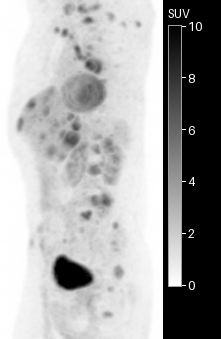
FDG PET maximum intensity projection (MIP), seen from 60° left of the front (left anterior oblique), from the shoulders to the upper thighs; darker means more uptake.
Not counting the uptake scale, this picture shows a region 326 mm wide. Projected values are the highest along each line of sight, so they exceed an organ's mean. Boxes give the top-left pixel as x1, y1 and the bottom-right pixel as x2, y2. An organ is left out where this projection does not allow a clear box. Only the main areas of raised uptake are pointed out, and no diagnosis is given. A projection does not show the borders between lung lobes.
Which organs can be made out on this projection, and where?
The heart is at x1=46 y1=64 x2=108 y2=117, SUV up to 7.4 here. Liver x1=13 y1=86 x2=97 y2=167: around SUV 2.6 as projected. Spleen x1=102 y1=116 x2=131 y2=150: around SUV 1.9 as projected. Left kidney x1=95 y1=134 x2=126 y2=188: SUV up to 5.3 here. Right kidney, x1=62 y1=138 x2=92 y2=189, SUV up to 4.8 here.
Increased uptake in the chest, near the midline covers x1=71 y1=43 x2=103 y2=74 (SUV up to 7.7 here). Focal uptake over the spine, at x1=90 y1=194 x2=112 y2=207: SUV up to 6.5 here. There is a focus of increased uptake over the spine (SUV up to 6.4 here), at x1=80 y1=211 x2=92 y2=221. Focal uptake over the spine, at x1=80 y1=16 x2=96 y2=24: SUV up to 6.3 here. Focal uptake over the sternum, at x1=61 y1=28 x2=74 y2=38: SUV up to 6.1 here. Focal uptake in the lower neck, left of the midline, at x1=76 y1=4 x2=100 y2=14: SUV up to 5.6 here. Uptake next to a vertebra can come from degenerative change or muscle, though infection, inflammation or a tumor can look alike.
There is also increased uptake at x1=50 y1=254 x2=94 y2=291, x1=61 y1=130 x2=80 y2=149, x1=70 y1=120 x2=81 y2=131, x1=26 y1=100 x2=36 y2=109, x1=46 y1=146 x2=56 y2=155 and x1=17 y1=118 x2=23 y2=129 on this projection (brightest of these: peak above the display maximum of SUV 10).